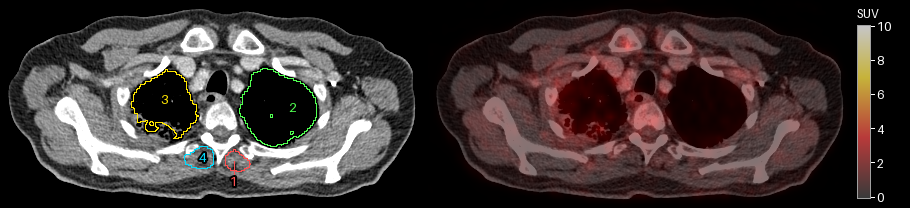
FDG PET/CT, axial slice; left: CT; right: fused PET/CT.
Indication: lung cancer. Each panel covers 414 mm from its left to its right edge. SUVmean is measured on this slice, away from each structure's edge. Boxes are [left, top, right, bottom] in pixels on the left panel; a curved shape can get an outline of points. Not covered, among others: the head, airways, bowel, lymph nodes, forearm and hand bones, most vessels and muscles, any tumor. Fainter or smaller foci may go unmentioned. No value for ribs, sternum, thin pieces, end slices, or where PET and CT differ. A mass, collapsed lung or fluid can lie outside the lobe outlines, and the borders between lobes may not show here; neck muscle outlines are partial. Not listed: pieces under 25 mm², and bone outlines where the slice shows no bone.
Thoracic level.
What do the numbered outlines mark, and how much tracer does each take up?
1: left paraspinal muscles, mean SUV 1.0
2: upper lobe of the left lung, mean SUV 0.6
3: upper lobe of the right lung, mean SUV 1.1
4: right paraspinal muscles, mean SUV 0.7
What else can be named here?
Left clavicle: [233, 31, 264, 54]; mean SUV 1.2
Right clavicle: [180, 28, 212, 51]; mean SUV 1.9
Left scapula: outline 361,119 367,120 370,127 355,136 340,158 336,166 337,180 326,182 326,172 322,167 273,172 287,162 297,164 331,156 343,145 351,124; mean SUV 0.7
Right scapula: outline 69,96 75,100 96,138 116,147 143,152 152,160 103,152 99,157 108,173 93,171 92,159 80,144 75,128 60,120 55,112 58,103; mean SUV 0.9
Vertebrae (parts of two levels): [207, 103, 236, 128] and outline 204,134 207,137 212,137 212,140 220,145 237,138 238,140 224,152 221,159 217,160 216,151 200,137 and [230, 135, 238, 139] and [187, 145, 196, 153] and [240, 145, 252, 157]; mean SUV 2.2
Right ribs: [144, 58, 167, 78] and [117, 89, 129, 105] and [122, 121, 136, 137] and [159, 142, 187, 153]
Left ribs: [273, 60, 295, 76] and [314, 86, 324, 99] and [319, 112, 327, 127] and [249, 143, 306, 156]